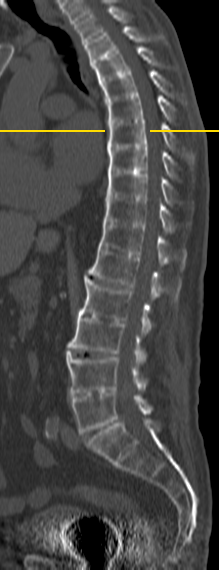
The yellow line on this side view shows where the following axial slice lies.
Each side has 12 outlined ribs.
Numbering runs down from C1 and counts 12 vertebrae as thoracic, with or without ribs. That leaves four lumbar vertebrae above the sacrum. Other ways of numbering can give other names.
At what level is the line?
The slice is at T7.
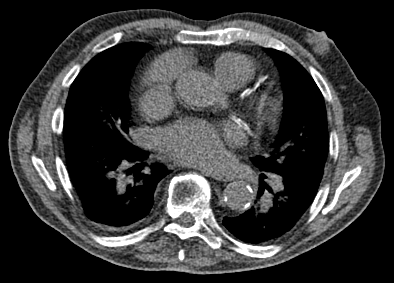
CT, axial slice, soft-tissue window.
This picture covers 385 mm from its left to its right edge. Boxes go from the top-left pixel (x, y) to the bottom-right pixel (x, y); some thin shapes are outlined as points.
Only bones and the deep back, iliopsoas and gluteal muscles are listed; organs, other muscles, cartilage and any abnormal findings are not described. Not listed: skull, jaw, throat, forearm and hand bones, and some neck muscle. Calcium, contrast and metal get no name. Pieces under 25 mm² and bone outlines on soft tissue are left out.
On this slice:
Part of T6: (177, 249) to (184, 259)
T7 vertebra: (164, 174) to (220, 248)
Left 3rd rib: (278, 43) to (286, 51)
Left 4th rib: (311, 69) to (331, 100)
Left 5th rib: (331, 134) to (337, 159)
Left 6th rib: (308, 188) to (328, 222)
Left 7th rib: outline (211, 212) (220, 229) (239, 243) (260, 248) (279, 248) (270, 256) (240, 253) (232, 248) (233, 243) (228, 238) (209, 225) (207, 215)
Right 4th rib: (94, 35) to (117, 51)
Right 5th rib: (63, 66) to (79, 85)
Right 6th rib: (52, 109) to (62, 133)
Right 7th rib: (57, 158) to (71, 197)
Right 8th rib: (97, 229) to (151, 245)
Sternum: (178, 30) to (223, 44)
Left scapula: outline (358, 166) (360, 167) (358, 175) (341, 190) (333, 207) (323, 213) (322, 209) (333, 200) (345, 174)
Right scapula: (32, 157) to (55, 190)
Left deep back muscles: (188, 240) to (227, 262)
Right deep back muscles: (141, 235) to (177, 257)